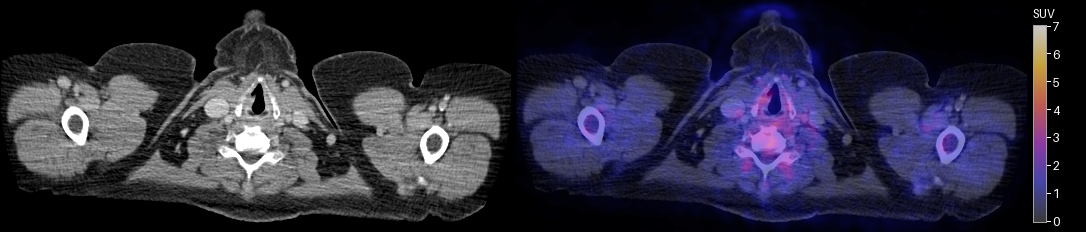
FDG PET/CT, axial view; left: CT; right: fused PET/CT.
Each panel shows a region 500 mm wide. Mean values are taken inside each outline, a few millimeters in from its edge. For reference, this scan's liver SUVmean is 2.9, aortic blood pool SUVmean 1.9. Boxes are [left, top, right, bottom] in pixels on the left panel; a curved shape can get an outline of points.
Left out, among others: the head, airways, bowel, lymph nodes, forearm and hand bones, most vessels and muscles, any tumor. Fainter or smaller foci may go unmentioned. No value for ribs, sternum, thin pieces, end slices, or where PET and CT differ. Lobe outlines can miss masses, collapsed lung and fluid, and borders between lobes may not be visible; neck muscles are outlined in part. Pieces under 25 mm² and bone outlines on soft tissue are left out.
The slice passes through the lower neck.
Anatomy and uptake:
Left deep back muscles (part): [255, 165, 290, 192]; SUVmean about 1.6
Right deep back muscles (part): [204, 159, 240, 186]; SUVmean about 1.3
Left humerus: [420, 125, 448, 164]; SUVmean about 1.7
Right humerus: [62, 106, 88, 145]; SUVmean about 1.7
Cervical vertebrae (parts of two levels): [226, 127, 268, 148] and [261, 144, 268, 151] and outline 222,146 237,153 241,161 247,165 254,165 262,156 269,153 281,152 284,155 275,163 262,161 249,175 237,158 224,157 218,151; SUVmean about 2.7